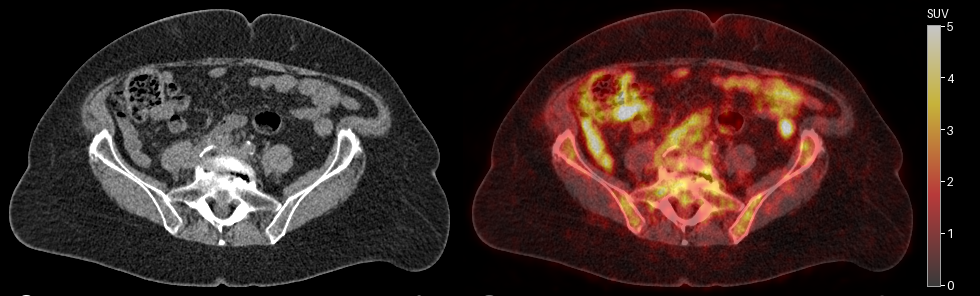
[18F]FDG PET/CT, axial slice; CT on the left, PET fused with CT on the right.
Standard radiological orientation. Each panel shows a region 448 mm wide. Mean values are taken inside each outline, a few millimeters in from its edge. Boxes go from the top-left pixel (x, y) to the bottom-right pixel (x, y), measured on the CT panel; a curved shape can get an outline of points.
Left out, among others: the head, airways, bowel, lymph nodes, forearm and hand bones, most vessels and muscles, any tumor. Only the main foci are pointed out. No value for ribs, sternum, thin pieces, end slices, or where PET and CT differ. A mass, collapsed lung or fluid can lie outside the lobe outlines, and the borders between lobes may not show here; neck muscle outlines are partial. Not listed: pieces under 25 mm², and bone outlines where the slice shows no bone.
Pelvic level.
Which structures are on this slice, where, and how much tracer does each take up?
Left common iliac artery: (242, 141) to (255, 156). Right iliac artery at (194, 129) to (230, 156). The left iliac vein is at (219, 146) to (247, 162). The right iliac vein is at (188, 155) to (201, 166). Left deep back muscles (228, 220) to (263, 245): SUVmean 0.9. The right deep back muscles are at (182, 217) to (215, 242), SUVmean 1.0. Left gluteus medius, outline (355, 158) (361, 163) (360, 174) (347, 197) (306, 225) (293, 228) (294, 213) (305, 198) (346, 169), SUVmean 0.9. Right gluteus medius (93, 164) to (160, 222): SUVmean 0.8. The left psoas is at (261, 146) to (290, 172), SUVmean 1.0. Left iliacus outline (333, 144) (334, 159) (320, 176) (297, 191) (287, 192) (285, 189) (288, 184) (318, 166): SUVmean 1.0. The right psoas is at (161, 141) to (193, 172), SUVmean 1.2. Right iliacus at (133, 170) to (163, 186). The left ilium is at outline (341, 129) (350, 129) (354, 133) (360, 151) (343, 169) (301, 198) (290, 215) (283, 236) (270, 243) (265, 229) (291, 195) (310, 186) (331, 165), SUVmean 2.5. Right ilium outline (102, 129) (109, 132) (113, 151) (121, 163) (166, 195) (181, 220) (175, 234) (165, 228) (158, 207) (138, 183) (98, 157) (90, 156) (91, 143): SUVmean 2.4. Sacrum, (167, 169) to (280, 231), SUVmean 2.6. The vertebra is at (214, 158) to (243, 169).
A focus of increased uptake lies in the right common iliac artery, at (209, 131) to (214, 138); peak SUV 4.4 in this picture.
There is also increased uptake at (153, 91) to (178, 119), (121, 121) to (137, 154) and (318, 120) to (327, 134) (brightest of these: peak above SUV 5, the top of the scale), outside the named organs.